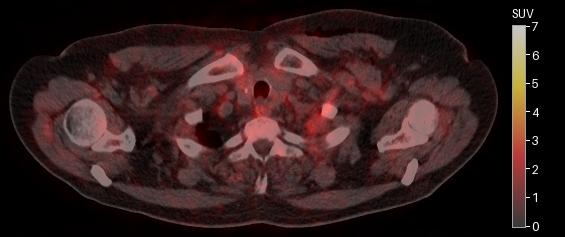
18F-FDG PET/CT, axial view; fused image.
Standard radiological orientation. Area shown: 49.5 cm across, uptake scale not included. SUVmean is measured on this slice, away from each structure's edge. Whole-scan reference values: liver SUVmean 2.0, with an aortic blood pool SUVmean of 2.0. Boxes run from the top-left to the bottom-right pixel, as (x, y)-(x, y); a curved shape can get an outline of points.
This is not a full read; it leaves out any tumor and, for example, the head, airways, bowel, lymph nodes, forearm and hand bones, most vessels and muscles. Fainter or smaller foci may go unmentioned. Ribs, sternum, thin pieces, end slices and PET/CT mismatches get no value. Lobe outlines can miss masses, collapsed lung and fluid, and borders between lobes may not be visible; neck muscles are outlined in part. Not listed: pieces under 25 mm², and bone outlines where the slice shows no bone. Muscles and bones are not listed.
Level of the thoracic inlet.
On this slice:
Right upper lobe: (197, 127)-(218, 144)
Left thyroid lobe: (262, 70)-(290, 106); SUVmean about 1.0, below the liver
Right thyroid lobe: (235, 70)-(261, 105); SUVmean about 1.4, below the liver